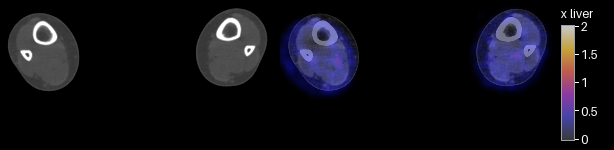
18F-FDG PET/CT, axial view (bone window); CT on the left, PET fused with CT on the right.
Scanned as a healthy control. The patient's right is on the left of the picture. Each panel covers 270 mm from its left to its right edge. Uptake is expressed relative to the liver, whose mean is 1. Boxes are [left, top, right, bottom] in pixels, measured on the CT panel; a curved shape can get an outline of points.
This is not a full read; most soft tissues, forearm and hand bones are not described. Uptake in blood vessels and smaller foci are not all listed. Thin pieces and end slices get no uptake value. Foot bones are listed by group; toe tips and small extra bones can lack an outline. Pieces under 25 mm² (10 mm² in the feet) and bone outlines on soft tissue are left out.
The slice passes through the lower legs.
Left fibula at [244, 44, 255, 56]. The right fibula is at [20, 49, 32, 61]. Left tibia, [216, 17, 241, 41], about 0.1 x liver. Right tibia, [32, 20, 57, 45], about 0.2 x liver.